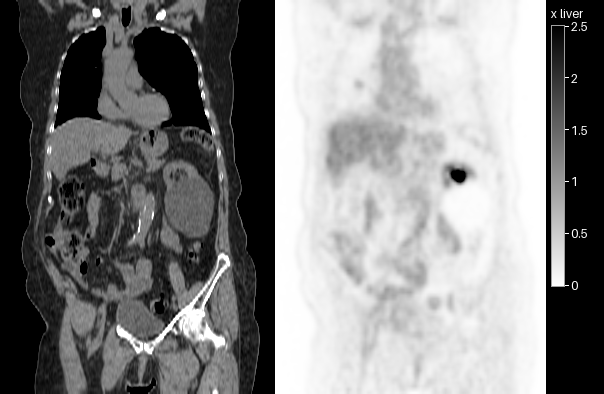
PET/CT with FDG, coronal view; left: CT; right: PET, darker meaning more uptake.
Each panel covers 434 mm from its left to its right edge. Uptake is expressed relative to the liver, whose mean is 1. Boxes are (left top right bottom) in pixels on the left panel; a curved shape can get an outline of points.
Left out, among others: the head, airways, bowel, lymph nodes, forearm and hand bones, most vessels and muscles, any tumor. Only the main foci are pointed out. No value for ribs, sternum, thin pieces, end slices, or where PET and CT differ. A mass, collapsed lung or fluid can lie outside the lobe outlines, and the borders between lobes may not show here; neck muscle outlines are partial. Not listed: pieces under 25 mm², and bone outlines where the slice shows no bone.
The plane lies in the middle of the trunk.
| Structure | Location | Uptake |
|---|---|---|
| bladder | (116 300 163 337) | up to 0.7 x liver |
| left kidney | (175 163 201 187) | about 1.3 x liver |
| liver | (51 119 131 180) | mean uptake on this slice 1.0 times the whole liver's mean |
| lower lobe of the left lung | (164 94 210 130) | about 0.1 x liver |
| lower lobe of the right lung | outline 81,109 85,109 86,113 97,113 100,118 91,118 90,115 75,115 74,118 67,118 66,121 61,121 60,124 56,124 56,119 63,119 64,116 69,116 70,113 80,113 | - |
| middle lobe of the right lung | (57 84 100 118) | about 0.2 x liver |
| upper lobe of the left lung | (134 28 198 112) | about 0.1 x liver |
| upper lobe of the right lung | (59 28 104 90) | about 0.2 x liver |
| pancreas | (111 163 126 180) and (146 156 165 171) | about 0.6 x liver |
| stomach with its contents | (139 131 167 155) | about 0.6 x liver |
| left lobe of the thyroid | (133 0 140 18) | - |
| right lobe of the thyroid | (115 3 120 8) | - |
| heart muscle | outline 140,94 162,94 169,103 170,115 158,127 140,127 139,124 135,124 133,121 130,113 135,113 141,122 158,122 165,115 165,106 160,99 155,99 154,96 151,96 150,99 138,99 | - |
| right atrium | (96 91 126 121) | about 0.7 x liver |
| left ventricle | (130 97 164 121) | about 0.6 x liver |
| right ventricle | (126 113 130 118) | - |
| aorta | (105 50 134 105) and (138 194 154 237) | about 0.7 x liver |
| left common iliac artery | (138 238 143 249) | - |
| left external iliac artery | (171 294 175 299) | - |
| right common iliac artery | (128 235 138 246) | - |
| right femoral artery | (87 335 92 346) | - |
| right external iliac or femoral artery | (98 303 104 312) | - |
| left external iliac vein | (172 300 177 312) | - |
| right external iliac or femoral vein | (95 310 105 343) | - |
| portal or splenic vein | (146 169 150 171) | - |
| pulmonary artery | (125 66 141 90) | about 0.7 x liver |
| left gluteus medius | (219 269 235 324) | about 0.2 x liver |
| left gluteus minimus | (209 281 220 327) | about 0.2 x liver |
| left iliopsoas muscle | outline 172,263 181,272 188,291 196,284 196,281 206,281 209,272 212,271 212,266 214,266 210,280 206,281 206,284 195,294 188,305 184,306 184,309 179,309 172,284 170,274 and (199 347 208 359) | about 0.2 x liver |
| right iliopsoas muscle | (70 297 96 337) | about 0.3 x liver |
| left iliac bone, acetabulum and superior pubic ramus | outline 220,253 225,253 228,256 229,265 221,272 211,288 206,302 203,303 204,315 191,315 184,322 182,330 177,330 176,334 174,330 166,330 162,340 158,341 151,352 145,352 144,344 148,344 149,341 154,341 155,338 162,335 165,328 171,324 178,313 184,310 185,306 189,306 200,291 206,287 208,281 212,280 | about 0.3 x liver |
| right pubis | outline 117,325 120,325 121,328 128,331 128,334 131,335 132,338 136,338 137,341 140,341 142,347 140,352 136,352 133,344 130,343 126,337 120,337 120,335 117,334 | about 0.4 x liver |
| left clavicle | (157 13 165 21) | - |
| right clavicle | (93 9 99 18) | - |
| left femur | (183 316 225 349) and (213 388 217 393) | about 0.1 x liver |
| right ribs | (85 28 96 33) and (73 38 77 43) and (62 53 65 58) and (57 72 60 77) and (56 88 58 96) and (54 103 57 112) and (50 125 53 130) and (48 147 50 152) and (48 172 50 177) and (48 197 50 202) | - |
| left ribs | (161 28 175 33) and (182 38 187 43) and (192 50 195 55) and (198 66 200 71) and (198 78 201 87) and (201 91 204 99) and (204 109 208 118) and (211 128 214 133) and (217 150 219 155) and (220 172 222 180) | - |
Increased uptake in or close to the left kidney lies at (176 169 189 180); peak above the display maximum of 2.5 x liver.